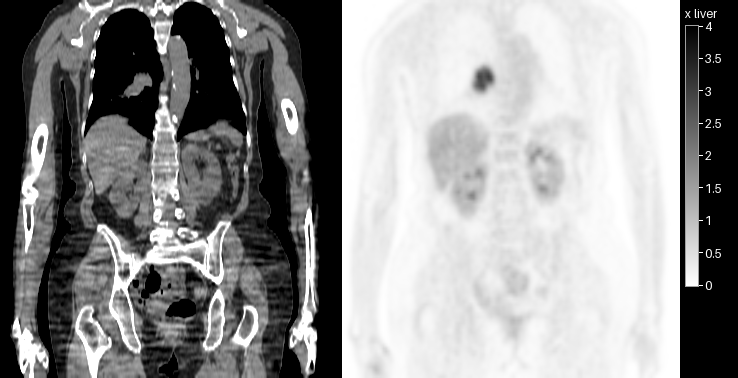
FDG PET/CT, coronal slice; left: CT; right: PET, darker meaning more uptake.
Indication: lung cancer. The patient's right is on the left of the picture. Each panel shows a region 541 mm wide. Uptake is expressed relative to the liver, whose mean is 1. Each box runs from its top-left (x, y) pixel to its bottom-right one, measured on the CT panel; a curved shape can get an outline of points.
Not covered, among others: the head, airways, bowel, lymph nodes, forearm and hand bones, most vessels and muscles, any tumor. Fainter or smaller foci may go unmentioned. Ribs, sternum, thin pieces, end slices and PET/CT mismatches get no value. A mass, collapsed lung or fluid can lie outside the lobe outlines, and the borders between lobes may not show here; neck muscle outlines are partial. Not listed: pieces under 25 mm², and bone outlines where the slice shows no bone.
The plane lies in the middle of the trunk.
[{"structure": "right adrenal", "location": "(141, 150) to (144, 152)"}, {"structure": "left kidney", "location": "(182, 144) to (221, 202)", "uptake": "about 1.0 x liver"}, {"structure": "right kidney", "location": "(110, 159) to (146, 218)", "uptake": "about 1.1 x liver"}, {"structure": "liver", "location": "(86, 116) to (145, 196)", "uptake": "here 1.1 times the whole liver's mean"}, {"structure": "lower lobe of the left lung", "location": "(177, 41) to (245, 140)", "uptake": "about 0.2 x liver"}, {"structure": "lower lobe of the right lung", "location": "outline (153, 47) (157, 53) (162, 77) (157, 84) (156, 108) (153, 112) (154, 124) (150, 131) (150, 136) (147, 136) (146, 133) (139, 133) (136, 127) (128, 124) (126, 115) (99, 115) (95, 121) (88, 125) (86, 130) (86, 122) (93, 97) (97, 97) (98, 94) (105, 94) (106, 91) (115, 91) (116, 87) (121, 87) (122, 75) (129, 62) (132, 62) (137, 56) (144, 56)", "uptake": "about 0.3 x liver"}, {"structure": "middle lobe of the right lung", "location": "(93, 78) to (121, 96)"}, {"structure": "upper lobe of the left lung", "location": "(172, 3) to (226, 46)", "uptake": "about 0.1 x liver"}, {"structure": "upper lobe of the right lung", "location": "(93, 9) to (155, 83)", "uptake": "about 0.2 x liver"}, {"structure": "spleen", "location": "(209, 122) to (242, 146)", "uptake": "about 0.5 x liver"}, {"structure": "stomach with its contents", "location": "(187, 131) to (208, 143)", "uptake": "about 0.5 x liver"}, {"structure": "aorta", "location": "(168, 34) to (191, 118)", "uptake": "about 0.7 x liver"}, {"structure": "left paraspinal muscles", "location": "(163, 0) to (174, 2)"}, {"structure": "right paraspinal muscles", "location": "(138, 0) to (154, 5)"}, {"structure": "left gluteus maximus", "location": "(245, 262) to (264, 308)", "uptake": "about 0.2 x liver"}, {"structure": "left gluteus medius", "location": "(223, 231) to (243, 290)", "uptake": "about 0.3 x liver"}, {"structure": "right gluteus medius", "location": "(74, 234) to (109, 308)", "uptake": "about 0.3 x liver"}, {"structure": "right gluteus minimus", "location": "outline (110, 275) (111, 275) (112, 280) (109, 287) (109, 296) (107, 302) (105, 303) (105, 305) (102, 305) (101, 308) (101, 306) (99, 305) (99, 303) (102, 302) (102, 300) (104, 299) (105, 294) (106, 294) (107, 291) (109, 290) (109, 278)"}, {"structure": "left psoas muscle", "location": "(180, 172) to (196, 218)", "uptake": "about 0.3 x liver"}, {"structure": "right psoas muscle", "location": "(135, 175) to (150, 230)", "uptake": "about 0.3 x liver"}, {"structure": "right iliacus muscle", "location": "(122, 241) to (127, 249)"}, {"structure": "left iliac bone", "location": "(205, 222) to (230, 283)", "uptake": "about 0.5 x liver"}, {"structure": "left pelvic bone", "location": "(203, 291) to (224, 352)", "uptake": "about 0.4 x liver"}, {"structure": "right iliac bone, acetabulum and ischium", "location": "outline (98, 225) (106, 225) (111, 233) (117, 237) (122, 252) (126, 256) (132, 256) (134, 274) (127, 284) (126, 293) (132, 309) (133, 327) (140, 344) (138, 352) (128, 349) (122, 340) (121, 328) (114, 316) (111, 315) (109, 303) (114, 286) (116, 266) (104, 234) (99, 233) (97, 230)", "uptake": "about 0.5 x liver"}, {"structure": "sacrum", "location": "(133, 241) to (207, 271)", "uptake": "about 0.5 x liver"}, {"structure": "left femur", "location": "(233, 306) to (257, 349)", "uptake": "about 0.2 x liver"}, {"structure": "right femur", "location": "(75, 306) to (110, 377)", "uptake": "about 0.2 x liver"}, {"structure": "left humerus", "location": "(282, 100) to (298, 133)", "uptake": "about 0.2 x liver"}, {"structure": "right humerus", "location": "(22, 125) to (47, 199)", "uptake": "about 0.2 x liver"}, {"structure": "left scapula", "location": "outline (216, 0) (225, 0) (223, 5) (235, 12) (238, 27) (243, 28) (245, 31) (244, 36) (239, 36) (237, 33) (237, 25) (234, 24) (235, 19) (231, 15) (231, 12) (222, 8) (220, 3) (216, 2)"}, {"structure": "right scapula", "location": "outline (85, 0) (87, 0) (89, 6) (103, 6) (109, 0) (112, 0) (112, 2) (108, 8) (102, 8) (101, 11) (97, 11) (96, 15) (92, 16) (91, 21) (87, 21) (86, 24) (82, 25) (81, 46) (74, 46) (72, 41) (78, 40) (80, 25) (89, 18) (89, 12) (80, 8) (80, 3) (84, 3)"}, {"structure": "vertebrae (parts of 12 levels)", "location": "(155, 0) to (163, 8) and (164, 3) to (174, 15) and (141, 6) to (156, 15) and (155, 22) to (170, 36) and (156, 37) to (168, 52) and (159, 100) to (167, 115) and (156, 116) to (173, 130) and (153, 131) to (176, 146) and (151, 150) to (177, 165) and (151, 169) to (177, 186) and (151, 187) to (178, 205) and (153, 209) to (167, 224) and (175, 209) to (184, 218) and (151, 228) to (178, 243) and (177, 228) to (196, 240)", "uptake": "about 0.6 x liver"}, {"structure": "right ribs", "location": "(116, 3) to (141, 11) and (99, 19) to (106, 24) and (94, 31) to (98, 40) and (91, 50) to (95, 61) and (91, 69) to (93, 77) and (88, 94) to (91, 108) and (81, 122) to (85, 133) and (82, 153) to (85, 165) and (89, 181) to (91, 190)"}, {"structure": "left ribs", "location": "(175, 0) to (186, 8) and (195, 0) to (201, 2) and (212, 9) to (218, 15) and (220, 22) to (225, 27) and (225, 37) to (230, 46) and (230, 56) to (233, 68) and (233, 78) to (238, 90) and (243, 103) to (246, 115) and (246, 131) to (250, 146) and (244, 166) to (247, 171)"}]
Focal uptake in the right lung field, in or next to the lower lobe of the right lung, at (131, 66) to (152, 93): up to 3.0 x liver.